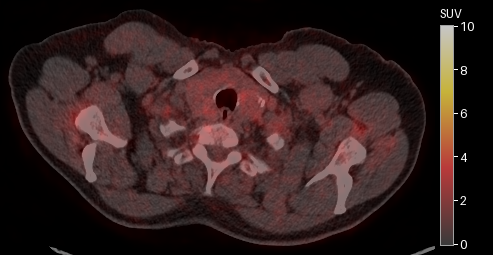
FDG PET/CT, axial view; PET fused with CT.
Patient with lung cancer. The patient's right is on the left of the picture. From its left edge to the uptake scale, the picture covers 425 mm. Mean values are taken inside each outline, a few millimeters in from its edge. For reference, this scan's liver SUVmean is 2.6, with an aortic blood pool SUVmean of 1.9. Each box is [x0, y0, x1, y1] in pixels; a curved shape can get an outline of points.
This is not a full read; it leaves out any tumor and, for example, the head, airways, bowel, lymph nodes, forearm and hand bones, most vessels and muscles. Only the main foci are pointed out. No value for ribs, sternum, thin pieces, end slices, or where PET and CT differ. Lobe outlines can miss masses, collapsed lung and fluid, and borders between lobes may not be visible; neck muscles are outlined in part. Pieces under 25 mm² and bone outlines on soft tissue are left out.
The slice passes through the thoracic inlet.
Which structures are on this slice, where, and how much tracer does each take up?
Left thyroid lobe: [234, 86, 245, 97] and [237, 108, 242, 115]. Right thyroid lobe at [192, 86, 219, 115]. Left deep back muscles, [218, 169, 250, 198], SUVmean 0.9. The right deep back muscles are at [175, 162, 204, 189], SUVmean 0.7. Left clavicle, [252, 67, 278, 91], SUVmean 1.1. Right clavicle, [173, 60, 198, 79], SUVmean 0.9. The left scapula is at outline 349,137 364,147 365,156 348,169 352,184 344,203 345,209 335,213 337,185 334,177 328,175 310,181 330,162 341,142, SUVmean 1.1. Right scapula outline 91,105 100,109 109,131 126,141 121,147 108,143 97,147 92,161 93,181 86,178 82,158 90,138 75,122 79,112: SUVmean 1.1. Vertebrae (parts of two levels) [199, 124, 237, 146] and outline 198,145 198,149 203,150 213,162 224,161 228,156 240,156 215,176 209,192 207,165 193,152 193,148 and [175, 150, 192, 163] and [228, 152, 240, 157] and [241, 161, 255, 175]: SUVmean 1.7. The right ribs are at [161, 122, 179, 136] and [168, 149, 179, 155]. The left ribs are at [265, 135, 283, 149] and [248, 154, 267, 171].